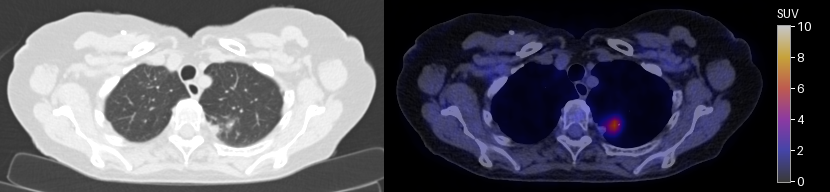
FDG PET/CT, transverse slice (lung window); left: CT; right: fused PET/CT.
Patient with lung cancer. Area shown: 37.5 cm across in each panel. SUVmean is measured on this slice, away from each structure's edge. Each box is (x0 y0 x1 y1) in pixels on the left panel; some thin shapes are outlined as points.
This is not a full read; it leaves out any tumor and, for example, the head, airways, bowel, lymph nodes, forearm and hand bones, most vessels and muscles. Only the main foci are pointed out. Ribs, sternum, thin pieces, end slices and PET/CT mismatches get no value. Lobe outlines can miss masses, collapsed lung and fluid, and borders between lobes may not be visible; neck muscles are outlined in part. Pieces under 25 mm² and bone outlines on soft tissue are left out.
The slice passes through the chest.
Anatomy and uptake:
Left upper lobe: (199 61 283 147); SUVmean about 0.5 away from the focus
Right upper lobe: (105 63 189 142); SUVmean about 0.5
Left deep back muscles: (191 146 216 162); SUVmean about 0.6
Right deep back muscles: (154 144 181 162); SUVmean about 0.7
Left clavicle: (220 39 245 55)
Right clavicle: (129 42 153 57)
Left scapula: outline 310,105 323,107 324,110 308,120 304,131 288,148 285,162 275,167 274,159 268,157 248,172 261,156 277,150 296,136
Right scapula: outline 64,105 70,108 83,134 96,143 112,147 128,167 119,157 106,150 100,153 103,165 94,164 89,143 76,132 71,120 65,115 53,113
Vertebrae (parts of two levels): (179 100 196 103) and (176 103 201 130) and (168 135 203 159); SUVmean about 1.5
Right ribs: (124 66 133 73) and (99 77 118 97) and (96 111 103 125) and (107 137 123 145)
Left ribs: (253 63 272 76) and (285 91 293 106) and (279 112 290 128) and (215 141 270 156)
Focal uptake at the edge of the left upper lobe, at (218 118 231 132): peak SUV 6.7 in this picture.